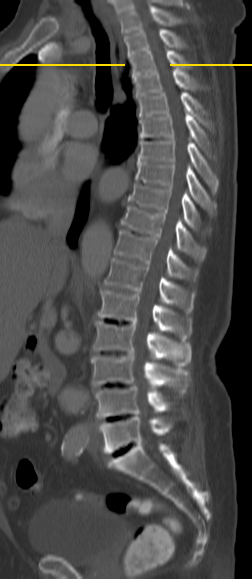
Sagittal CT along the spine; the yellow line, broken over the vertebra, marks the level of the next picture.
The slice is at T3.
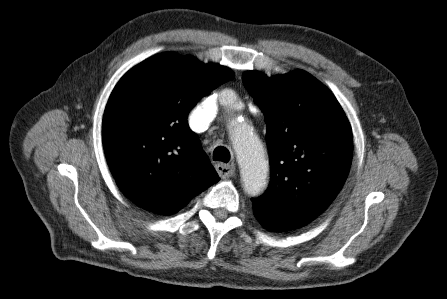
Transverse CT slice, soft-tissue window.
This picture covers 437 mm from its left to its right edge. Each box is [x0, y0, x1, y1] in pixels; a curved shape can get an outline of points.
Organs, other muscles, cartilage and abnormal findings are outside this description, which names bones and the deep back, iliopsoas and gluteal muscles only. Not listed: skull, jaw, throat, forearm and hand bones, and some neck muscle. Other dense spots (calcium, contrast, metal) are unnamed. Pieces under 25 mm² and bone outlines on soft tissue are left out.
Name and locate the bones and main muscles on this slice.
T3 vertebra: [205, 182, 238, 210] and outline 199,213 212,216 216,224 224,224 228,219 236,217 241,222 240,226 227,230 218,239 212,258 208,256 211,234. Part of T4 at [179, 222, 197, 233] and [201, 211, 210, 215]. Sternum at [220, 46, 259, 69]. The left scapula is at outline 372,192 381,192 383,198 368,208 363,229 344,251 347,257 353,259 352,262 335,265 325,260 307,260 298,265 303,258 328,256 344,246 361,228 365,218 365,200. Right scapula at outline 60,164 75,169 77,201 94,225 106,237 130,244 134,252 126,247 98,248 92,244 97,233 77,206 75,185 60,173. Left deep back muscles: [221, 233, 255, 261]. The right deep back muscles are at [174, 230, 207, 258]. The right ribs are at outline 154,50 156,52 133,64 116,80 101,114 101,152 110,181 122,203 111,192 97,162 94,114 116,71 134,57 and outline 202,204 175,230 151,229 151,225 157,222 174,218. Left ribs at outline 328,83 337,88 357,117 363,136 363,156 358,167 358,148 350,119 and outline 324,225 320,232 310,238 287,246 267,243 261,240 258,234 271,239 284,240 288,237 301,236.